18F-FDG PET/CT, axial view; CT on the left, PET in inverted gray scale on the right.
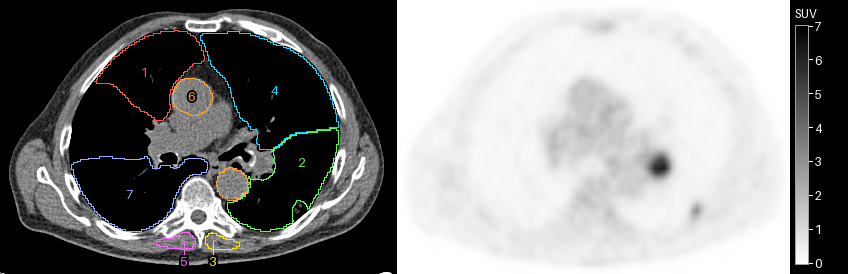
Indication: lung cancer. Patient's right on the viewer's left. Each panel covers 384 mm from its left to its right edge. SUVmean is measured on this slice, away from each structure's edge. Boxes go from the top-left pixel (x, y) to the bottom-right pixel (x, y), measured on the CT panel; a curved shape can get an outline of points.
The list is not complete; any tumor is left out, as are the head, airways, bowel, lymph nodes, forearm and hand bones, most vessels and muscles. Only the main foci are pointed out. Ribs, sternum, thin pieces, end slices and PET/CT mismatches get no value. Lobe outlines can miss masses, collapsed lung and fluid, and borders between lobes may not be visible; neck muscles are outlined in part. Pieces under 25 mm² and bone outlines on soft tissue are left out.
The slice passes through the chest.
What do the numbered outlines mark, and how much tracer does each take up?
1: right upper lobe, SUVmean 0.2
2: left lower lobe, SUVmean 0.3
3: left deep back muscles, SUVmean 0.7
4: left upper lobe, SUVmean 0.3
5: right deep back muscles, SUVmean 0.6
6: aorta, SUVmean 1.4
7: right lower lobe, SUVmean 0.3
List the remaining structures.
Right middle lobe: (70, 82) to (153, 161); SUVmean 0.3
Pulmonary artery: (156, 101) to (230, 152) and (256, 153) to (272, 171); SUVmean 1.5 outside the focus
Left scapula: (323, 158) to (364, 208)
Right scapula: outline (41, 167) (46, 170) (51, 181) (61, 192) (68, 209) (77, 216) (85, 217) (89, 221) (88, 225) (73, 216) (64, 207) (58, 192) (50, 184) (38, 179) (37, 171)
Sternum: (185, 19) to (220, 31)
Vertebrae (parts of two levels): (164, 178) to (233, 237) and (195, 231) to (203, 243); SUVmean 1.3
Right ribs: (80, 56) to (112, 92) and (60, 127) to (70, 155) and (65, 175) to (79, 203) and (153, 202) to (182, 234) and (97, 221) to (139, 238)
Left ribs: (275, 31) to (301, 52) and (330, 85) to (344, 118) and (331, 150) to (344, 183) and (215, 202) to (241, 232) and outline (314, 207) (318, 207) (318, 209) (303, 228) (289, 237) (270, 238) (280, 235) (284, 229)
There is a focus of increased uptake at the edge of the pulmonary artery (peak SUV 6.1 in this picture), at (249, 157) to (273, 178).